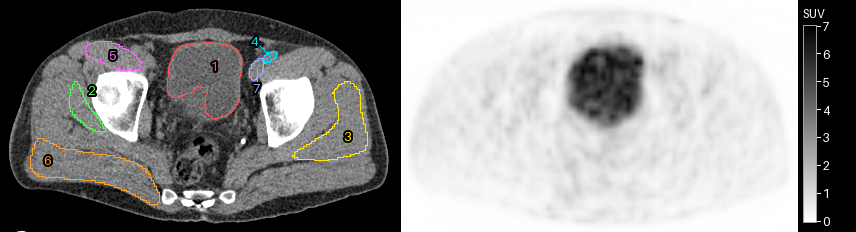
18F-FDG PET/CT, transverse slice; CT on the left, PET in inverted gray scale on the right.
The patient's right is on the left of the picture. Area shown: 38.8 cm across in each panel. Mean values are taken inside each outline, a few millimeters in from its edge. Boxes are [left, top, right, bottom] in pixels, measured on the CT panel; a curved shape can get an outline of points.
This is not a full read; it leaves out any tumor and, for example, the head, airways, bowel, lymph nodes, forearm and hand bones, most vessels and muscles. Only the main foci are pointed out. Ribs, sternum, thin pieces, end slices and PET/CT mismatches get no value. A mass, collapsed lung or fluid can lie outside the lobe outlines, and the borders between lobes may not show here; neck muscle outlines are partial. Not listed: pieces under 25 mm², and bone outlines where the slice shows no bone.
The slice passes through the pelvis.
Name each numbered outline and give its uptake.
1: urinary bladder, peak SUV 6.8 in this picture
2: right gluteus minimus, SUVmean 0.7
3: left gluteus medius, SUVmean 0.5
4: left external iliac or femoral artery
5: right iliopsoas, SUVmean 0.6
6: right gluteus maximus, SUVmean 0.5
7: left external iliac or femoral vein
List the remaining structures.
Right external iliac or femoral artery: [130, 44, 140, 54]
Right external iliac or femoral vein: [140, 52, 154, 68]
Left gluteus maximus: [238, 151, 370, 207]; SUVmean 0.5
Right gluteus medius: [32, 78, 85, 148]; SUVmean 0.6
Left gluteus minimus: outline 328,80 333,80 330,119 310,139 297,142 317,108; SUVmean 0.7
Left iliopsoas: [266, 49, 325, 76]; SUVmean 0.6
Left ilium and acetabulum: [260, 77, 313, 147]; SUVmean 0.8
Right ilium and acetabulum: [92, 71, 146, 140]; SUVmean 0.8
Sacrum: [180, 191, 214, 207] and [161, 189, 177, 204] and [220, 191, 234, 202]; SUVmean 0.6
Right femur: [106, 93, 112, 99]